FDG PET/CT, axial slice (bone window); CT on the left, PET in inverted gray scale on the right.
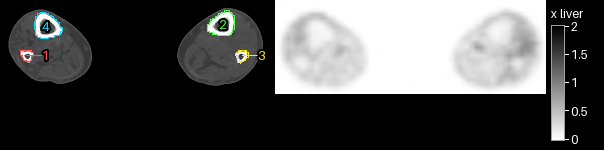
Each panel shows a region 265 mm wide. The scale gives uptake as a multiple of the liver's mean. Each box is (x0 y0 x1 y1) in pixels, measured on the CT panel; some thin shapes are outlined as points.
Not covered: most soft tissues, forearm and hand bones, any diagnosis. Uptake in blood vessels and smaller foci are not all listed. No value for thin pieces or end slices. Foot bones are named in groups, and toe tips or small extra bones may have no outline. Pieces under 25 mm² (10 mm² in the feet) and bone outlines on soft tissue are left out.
Lower legs.
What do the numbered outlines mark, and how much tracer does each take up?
1: right fibula
2: left tibia, mean uptake 0.2 times the liver's
3: left fibula
4: right tibia, mean uptake 0.2 times the liver's